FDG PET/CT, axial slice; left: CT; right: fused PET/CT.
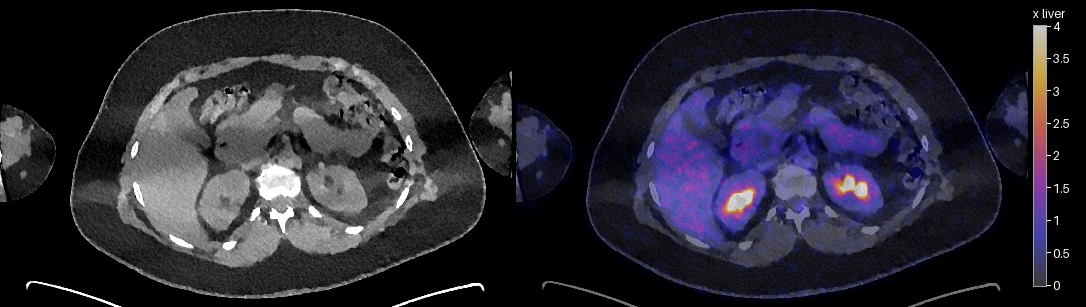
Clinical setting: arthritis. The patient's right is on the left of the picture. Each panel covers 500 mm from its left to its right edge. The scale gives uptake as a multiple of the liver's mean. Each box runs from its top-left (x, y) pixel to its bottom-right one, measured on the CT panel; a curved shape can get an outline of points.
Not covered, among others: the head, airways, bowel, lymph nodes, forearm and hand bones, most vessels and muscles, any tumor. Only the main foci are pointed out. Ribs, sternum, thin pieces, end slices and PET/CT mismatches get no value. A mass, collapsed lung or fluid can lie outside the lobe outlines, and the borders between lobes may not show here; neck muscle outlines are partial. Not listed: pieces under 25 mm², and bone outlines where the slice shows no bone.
Abdomen.
| Structure | Location | Uptake |
|---|---|---|
| gallbladder | (173, 112) to (208, 146) | mean uptake 0.4 times the liver's |
| left kidney | (307, 166) to (367, 212) | mean uptake 1.5 times the liver's |
| right kidney | (198, 170) to (249, 229) | mean uptake 1.9 times the liver's |
| liver | (141, 87) to (206, 243) | mean uptake on this slice 1.0 times the whole liver's mean |
| pancreas | (239, 120) to (277, 154) | mean uptake 0.7 times the liver's |
| stomach | (235, 89) to (281, 128) | mean uptake 0.6 times the liver's |
| aorta | (278, 150) to (297, 166) | mean uptake 0.7 times the liver's |
| inferior vena cava | (242, 153) to (264, 169) | - |
| left deep back muscles | (288, 218) to (345, 250) | mean uptake 0.2 times the liver's |
| right deep back muscles | (221, 224) to (277, 263) | mean uptake 0.2 times the liver's |
| vertebrae (parts of two levels) | (261, 166) to (292, 180) and (261, 190) to (294, 198) and (270, 209) to (294, 232) | - |
| right ribs | (132, 141) to (137, 156) and (134, 182) to (142, 203) and (251, 206) to (260, 218) and (169, 234) to (191, 246) and (223, 241) to (235, 249) | - |
| left ribs | (392, 107) to (400, 120) and (406, 134) to (411, 150) and (397, 187) to (408, 206) and (307, 207) to (322, 217) and (346, 227) to (362, 233) | - |
Increased uptake in or close to the left kidney lies at (318, 174) to (352, 200); peak over 4 x liver, where the scale ends. On PET there is increased uptake at (207, 186) to (239, 216), in or next to the right kidney (peak over 4 x liver, where the scale ends).